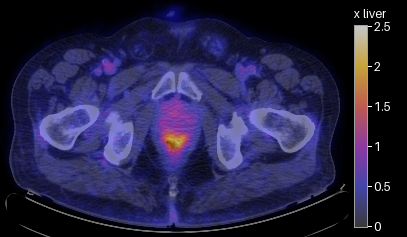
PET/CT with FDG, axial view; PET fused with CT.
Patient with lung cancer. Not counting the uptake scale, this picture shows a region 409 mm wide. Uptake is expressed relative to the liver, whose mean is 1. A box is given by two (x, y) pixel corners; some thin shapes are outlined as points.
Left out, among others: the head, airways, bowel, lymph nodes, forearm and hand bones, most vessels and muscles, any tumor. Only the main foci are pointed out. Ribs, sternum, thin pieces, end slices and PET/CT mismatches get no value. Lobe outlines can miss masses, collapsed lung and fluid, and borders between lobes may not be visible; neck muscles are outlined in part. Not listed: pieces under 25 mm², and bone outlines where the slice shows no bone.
Pelvic level.
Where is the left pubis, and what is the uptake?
At (177, 71)-(201, 99); about 0.4 x liver.
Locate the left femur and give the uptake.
At (248, 107)-(313, 152) and (234, 112)-(243, 124); about 0.3 x liver.
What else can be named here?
Left ischium: (217, 124)-(244, 168); about 0.4 x liver
Right femur: (40, 104)-(100, 149); about 0.4 x liver
Right iliopsoas muscle: (71, 77)-(95, 99); about 0.3 x liver
Right gluteus maximus: (37, 151)-(150, 207); about 0.3 x liver
Left gluteus maximus: (193, 153)-(314, 211); about 0.3 x liver
Right pubis: (152, 71)-(174, 99); about 0.4 x liver
Right ischium: (104, 121)-(132, 164); about 0.4 x liver
Left femoral vein: (237, 70)-(245, 77)
Coccyx or lowest sacrum: (170, 187)-(175, 196)
Left iliopsoas muscle: (259, 80)-(282, 104); about 0.2 x liver